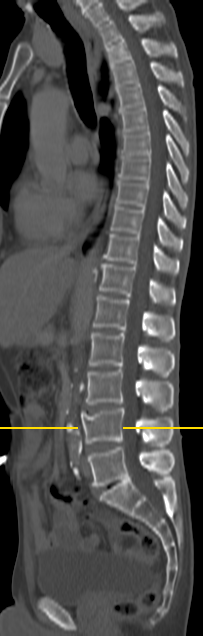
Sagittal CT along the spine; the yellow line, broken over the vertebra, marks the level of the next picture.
The line runs through the body of L4.
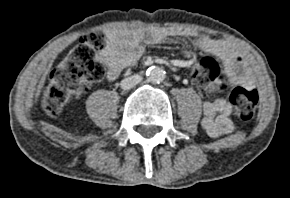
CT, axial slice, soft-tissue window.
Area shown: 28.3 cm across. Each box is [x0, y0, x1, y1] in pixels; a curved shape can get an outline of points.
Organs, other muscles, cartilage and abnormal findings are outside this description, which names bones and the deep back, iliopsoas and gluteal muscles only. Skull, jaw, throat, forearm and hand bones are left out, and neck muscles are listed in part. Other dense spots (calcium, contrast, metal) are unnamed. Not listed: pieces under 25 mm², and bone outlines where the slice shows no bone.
On this slice:
- L4: outline 143,86 162,90 168,98 172,128 188,137 178,137 172,146 166,137 152,147 149,177 146,176 143,146 129,139 121,145 120,138 115,136 123,123 127,98
- Left paraspinal muscles: [155, 146, 203, 180]
- Right paraspinal muscles: [86, 144, 142, 180]
- Left psoas muscle: [175, 89, 200, 131]
- Right psoas muscle: [87, 90, 119, 126]